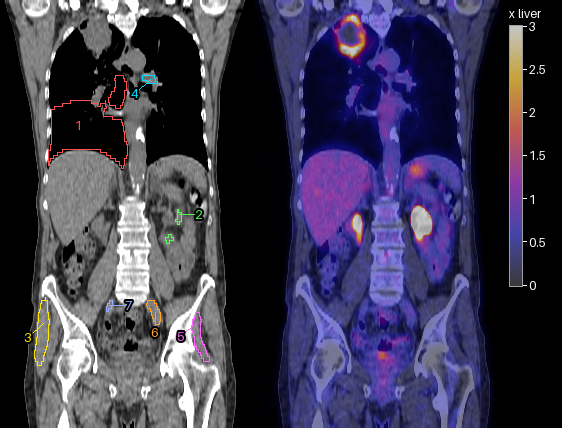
PET/CT with FDG, coronal view; left: CT; right: fused PET/CT.
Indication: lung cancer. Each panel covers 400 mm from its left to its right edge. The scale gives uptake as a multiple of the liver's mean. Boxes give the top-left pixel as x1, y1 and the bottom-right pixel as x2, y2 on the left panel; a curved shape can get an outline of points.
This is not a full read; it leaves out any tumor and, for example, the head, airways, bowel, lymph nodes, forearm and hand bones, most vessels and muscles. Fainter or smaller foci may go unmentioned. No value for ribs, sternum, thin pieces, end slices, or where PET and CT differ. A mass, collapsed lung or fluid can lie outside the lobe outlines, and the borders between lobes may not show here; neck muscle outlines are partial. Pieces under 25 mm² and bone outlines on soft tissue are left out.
The plane lies in the middle of the trunk.
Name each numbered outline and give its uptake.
1: lower lobe of the right lung, about 0.3 x liver
2: left kidney
3: right gluteus medius, about 0.3 x liver
4: pulmonary artery
5: left gluteus minimus, about 0.3 x liver
6: left iliac vein
7: right iliac vein
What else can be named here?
Left adrenal: x1=150 y1=178 x2=160 y2=193
Right adrenal: x1=109 y1=175 x2=116 y2=196
Liver: x1=48 y1=150 x2=114 y2=243; here 1.0 times the whole liver's mean
Lower lobe of the left lung: x1=147 y1=97 x2=207 y2=168; about 0.3 x liver
Middle lobe of the right lung: x1=50 y1=91 x2=91 y2=108
Upper lobe of the left lung: x1=132 y1=16 x2=201 y2=102; about 0.3 x liver
Upper lobe of the right lung: x1=50 y1=25 x2=123 y2=96; about 0.3 x liver
Pancreas: x1=161 y1=184 x2=180 y2=199; about 0.7 x liver
Spleen: x1=162 y1=156 x2=206 y2=190; about 0.7 x liver
Stomach with its contents: x1=151 y1=159 x2=173 y2=177; about 1.6 x liver
Left atrium: x1=128 y1=103 x2=137 y2=111
Aorta: x1=128 y1=134 x2=146 y2=193 and x1=128 y1=53 x2=146 y2=71; about 0.7 x liver
Left gluteus medius: x1=202 y1=287 x2=221 y2=361; about 0.3 x liver
Right gluteus minimus: x1=48 y1=303 x2=61 y2=361; about 0.3 x liver
Left iliopsoas muscle: outline 150,228 153,228 158,249 171,278 169,302 174,303 175,300 181,300 182,297 187,297 188,294 198,291 190,308 187,308 183,315 177,318 173,324 169,324 167,321 167,300 157,293 153,283 153,269 150,261 152,249; about 0.3 x liver
Right iliopsoas muscle: outline 110,234 116,234 116,261 113,277 108,293 97,309 93,321 91,324 84,324 83,321 80,321 79,318 72,315 71,311 65,308 61,297 70,306 75,306 81,300 87,299 92,272 106,249 and x1=69 y1=394 x2=73 y2=399; about 0.4 x liver
Left iliac bone and acetabulum: outline 202,275 209,275 212,278 213,286 208,287 194,312 190,328 193,352 177,352 176,355 172,355 168,362 172,374 161,374 161,356 168,340 169,331 174,322 180,316 183,316 184,312 187,312 196,302 201,293; about 0.4 x liver
Left ischiopubic ramus: x1=141 y1=384 x2=149 y2=399
Right iliac bone and acetabulum: outline 48,275 52,275 54,278 55,293 64,308 71,312 71,315 75,316 76,319 79,319 88,331 96,353 96,371 93,371 92,362 83,352 79,352 78,349 66,349 65,346 62,346 65,331 59,312 51,297 47,296 46,293 43,296 42,293 43,281; about 0.5 x liver
Right ischiopubic ramus: x1=109 y1=384 x2=116 y2=396
Sacrum: x1=117 y1=294 x2=146 y2=305; about 0.7 x liver
Left clavicle: x1=166 y1=0 x2=173 y2=2
Right clavicle: x1=70 y1=0 x2=79 y2=8
Left femur: x1=168 y1=350 x2=219 y2=427; about 0.3 x liver
Right femur: x1=56 y1=347 x2=90 y2=427; about 0.3 x liver
Left humerus: x1=200 y1=0 x2=226 y2=15; about 0.1 x liver
Right humerus: x1=23 y1=0 x2=49 y2=15; about 0.2 x liver
Left scapula: x1=184 y1=0 x2=190 y2=5
Right scapula: x1=59 y1=0 x2=66 y2=8
Vertebrae (parts of 8 levels): x1=95 y1=0 x2=117 y2=8 and x1=126 y1=0 x2=138 y2=8 and x1=110 y1=9 x2=113 y2=11 and x1=115 y1=9 x2=135 y2=30 and x1=125 y1=31 x2=132 y2=36 and x1=122 y1=197 x2=135 y2=205 and x1=119 y1=206 x2=146 y2=224 and x1=118 y1=225 x2=149 y2=246 and x1=117 y1=247 x2=148 y2=268 and x1=116 y1=269 x2=149 y2=293; about 0.7 x liver
Right ribs: x1=108 y1=16 x2=113 y2=21 and x1=63 y1=28 x2=72 y2=40 and x1=51 y1=53 x2=54 y2=61 and x1=46 y1=72 x2=49 y2=80 and x1=45 y1=87 x2=48 y2=99 and x1=47 y1=109 x2=50 y2=118 and x1=47 y1=128 x2=50 y2=136 and x1=45 y1=150 x2=47 y2=161 and x1=43 y1=175 x2=47 y2=183 and x1=43 y1=200 x2=46 y2=208
Left ribs: x1=139 y1=9 x2=146 y2=15 and x1=174 y1=16 x2=184 y2=27 and x1=194 y1=34 x2=198 y2=43 and x1=199 y1=50 x2=203 y2=58 and x1=201 y1=66 x2=204 y2=77 and x1=201 y1=87 x2=204 y2=99 and x1=201 y1=109 x2=204 y2=121 and x1=203 y1=134 x2=206 y2=143 and x1=207 y1=159 x2=210 y2=168 and x1=210 y1=187 x2=212 y2=196 and x1=208 y1=216 x2=211 y2=224
Increased uptake in or close to the left kidney lies at x1=157 y1=206 x2=177 y2=240; peak above the display maximum of 3 x liver.
Increased uptake in the chest, right of the midline, next to the upper lobe of the right lung covers x1=82 y1=16 x2=112 y2=58 (peak above the display maximum of 3 x liver). A focus of increased uptake lies in the chest, right of the midline, next to the upper lobe of the right lung, at x1=81 y1=28 x2=83 y2=33; up to 1.4 x liver.
There is also increased uptake at x1=98 y1=212 x2=108 y2=240 (peak above the display maximum of 3 x liver).